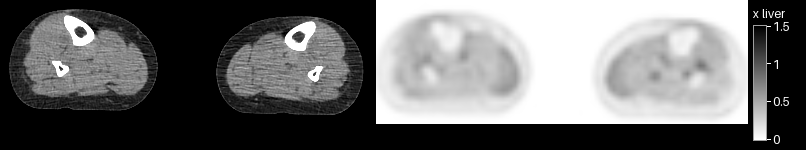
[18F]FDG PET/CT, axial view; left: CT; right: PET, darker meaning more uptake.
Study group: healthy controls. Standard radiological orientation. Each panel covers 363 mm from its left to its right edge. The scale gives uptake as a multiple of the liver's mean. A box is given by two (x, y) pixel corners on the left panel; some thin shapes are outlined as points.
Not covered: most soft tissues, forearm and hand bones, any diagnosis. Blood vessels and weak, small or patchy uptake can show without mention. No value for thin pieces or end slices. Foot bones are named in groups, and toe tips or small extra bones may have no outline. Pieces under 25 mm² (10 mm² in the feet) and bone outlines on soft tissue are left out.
Lower legs.
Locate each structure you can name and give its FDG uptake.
Anatomy and uptake:
- Left fibula: (308, 66)-(321, 81)
- Right fibula: (53, 60)-(68, 76)
- Left tibia: (285, 21)-(315, 51); mean uptake 0.2 times the liver's
- Right tibia: (64, 15)-(94, 46); mean uptake 0.2 times the liver's